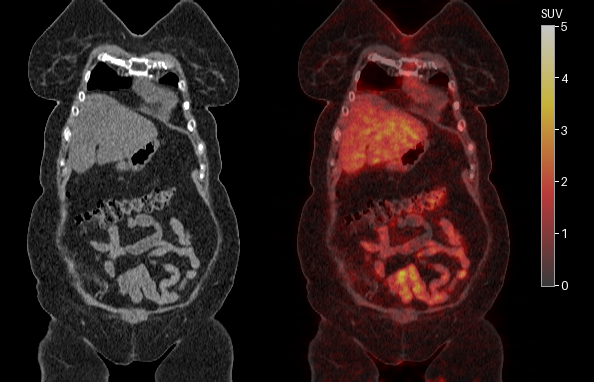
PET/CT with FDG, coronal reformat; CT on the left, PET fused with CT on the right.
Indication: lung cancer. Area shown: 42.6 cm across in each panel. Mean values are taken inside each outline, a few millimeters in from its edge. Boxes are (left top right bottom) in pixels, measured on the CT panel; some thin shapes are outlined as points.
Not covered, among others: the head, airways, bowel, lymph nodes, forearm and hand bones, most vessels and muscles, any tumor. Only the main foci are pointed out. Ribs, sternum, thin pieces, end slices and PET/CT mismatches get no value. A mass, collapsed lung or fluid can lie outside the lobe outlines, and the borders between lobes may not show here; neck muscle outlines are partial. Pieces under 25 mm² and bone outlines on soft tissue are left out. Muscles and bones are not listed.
The plane lies in the front part of the trunk.
Liver, (67 94 157 171), mean SUV 2.0. Middle lobe of the right lung: (87 79 129 89). Upper lobe of the left lung: (160 73 177 85). Upper lobe of the right lung at (90 62 118 80). The stomach with its contents is at (114 139 159 171), mean SUV 0.8.